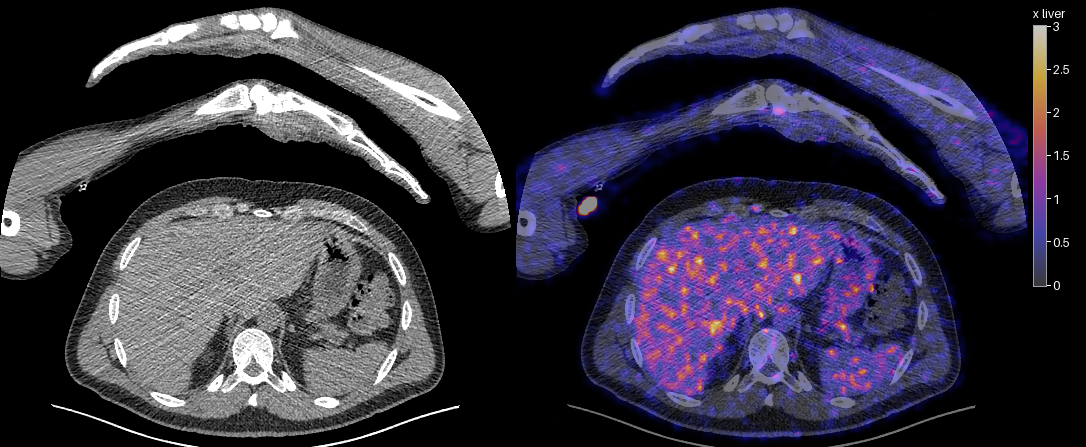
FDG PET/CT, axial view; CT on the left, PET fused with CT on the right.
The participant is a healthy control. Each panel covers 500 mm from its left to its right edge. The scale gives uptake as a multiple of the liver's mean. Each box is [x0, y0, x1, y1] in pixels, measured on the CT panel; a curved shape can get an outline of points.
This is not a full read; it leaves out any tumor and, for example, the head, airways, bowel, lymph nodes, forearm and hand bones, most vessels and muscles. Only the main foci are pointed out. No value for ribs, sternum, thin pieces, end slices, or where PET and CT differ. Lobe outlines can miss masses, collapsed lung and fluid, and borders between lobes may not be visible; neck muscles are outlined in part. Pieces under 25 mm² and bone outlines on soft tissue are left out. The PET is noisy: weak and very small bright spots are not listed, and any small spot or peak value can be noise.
Abdomen.
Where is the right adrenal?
At [226, 318, 234, 331].
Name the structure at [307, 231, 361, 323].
Stomach with its contents, about 0.9 x liver; in or next to it: peak above the display maximum of 3 x liver.
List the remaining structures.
Aorta: [256, 309, 280, 331]; about 0.7 x liver
Left humerus: [495, 177, 505, 197]
Left ribs: [388, 252, 404, 283] and [403, 301, 411, 328] and [377, 349, 396, 382] and [282, 374, 295, 390] and [315, 398, 337, 406]
Left paraspinal muscles: [258, 386, 311, 417]; about 0.1 x liver
Vertebrae (parts of two levels): [221, 329, 285, 392] and [251, 396, 256, 405]; about 0.4 x liver
Spleen: [304, 343, 387, 394]; about 0.9 x liver
Pancreas: [325, 324, 344, 343]
Right ribs: [121, 238, 140, 266] and [109, 293, 119, 320] and [115, 338, 125, 363] and [208, 375, 223, 391] and [151, 392, 182, 405]
Right humerus: [0, 210, 19, 236]; about 0.2 x liver
IVC: [222, 301, 241, 317]
Right paraspinal muscles: [194, 386, 248, 414]; about 0.2 x liver
Sternum: [254, 210, 270, 217]
Liver: [118, 217, 335, 393]; here 1.0 times the whole liver's mean outside the focus
A focus of increased uptake lies in or beside the right arm, at [62, 197, 80, 214]; peak above the display maximum of 3 x liver. Focal uptake over the liver, at [194, 321, 205, 334]: peak above the display maximum of 3 x liver. Tracer in an arm vein, in the injection line or on the skin can give uptake in or beside an arm.